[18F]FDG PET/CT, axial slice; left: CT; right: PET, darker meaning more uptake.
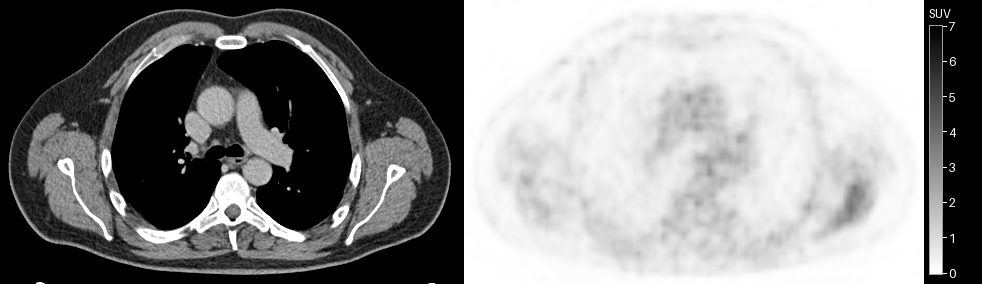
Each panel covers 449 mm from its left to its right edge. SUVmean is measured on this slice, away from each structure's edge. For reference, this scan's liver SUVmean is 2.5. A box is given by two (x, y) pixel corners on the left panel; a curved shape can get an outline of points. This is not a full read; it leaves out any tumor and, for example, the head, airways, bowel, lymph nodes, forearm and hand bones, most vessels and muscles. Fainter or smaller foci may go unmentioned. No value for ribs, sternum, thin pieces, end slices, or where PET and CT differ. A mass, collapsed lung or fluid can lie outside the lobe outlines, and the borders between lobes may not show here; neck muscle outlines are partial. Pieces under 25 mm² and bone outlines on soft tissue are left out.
The slice passes through the chest.
The left lower lobe is at (258, 164)-(348, 229), SUVmean 0.5, well below the liver. The right lower lobe is at outline (216, 162) (220, 165) (217, 181) (208, 203) (195, 217) (169, 229) (148, 221) (147, 216) (203, 187), SUVmean 0.6, well below the liver. The left upper lobe is at (218, 41)-(349, 170), SUVmean 0.4, well below the liver. Right upper lobe (112, 45)-(215, 217): SUVmean 0.5, well below the liver. Aorta, (198, 87)-(234, 124) and (242, 158)-(272, 186), SUVmean 1.7, below the liver. The pulmonary artery is at (236, 91)-(289, 163), SUVmean 1.6, below the liver. Left deep back muscles, (238, 227)-(272, 249), SUVmean 1.1. The right deep back muscles are at (193, 225)-(228, 249), SUVmean 1.1. The left scapula is at outline (391, 165) (403, 168) (403, 173) (389, 184) (379, 206) (356, 228) (347, 244) (346, 240) (352, 229) (365, 219) (379, 202) (386, 184) (387, 170). Right scapula: outline (67, 158) (73, 164) (74, 187) (78, 196) (88, 210) (103, 223) (110, 239) (106, 237) (100, 224) (81, 205) (74, 193) (71, 178) (59, 168) (58, 162). Sternum at (216, 36)-(245, 49). Vertebrae (parts of two levels): outline (228, 175) (238, 175) (244, 181) (247, 194) (241, 186) (235, 189) (241, 192) (245, 209) (267, 224) (269, 228) (265, 231) (247, 220) (235, 225) (219, 222) (204, 231) (197, 231) (196, 227) (219, 209) (214, 193) (220, 178) and (228, 230)-(235, 248). Right ribs: (125, 48)-(161, 89) and (102, 150)-(111, 177) and (110, 191)-(124, 215) and outline (212, 197) (216, 209) (195, 228) (187, 229) (181, 237) (152, 241) (138, 230) (172, 231) (184, 227) (206, 208). Left ribs: outline (306, 45) (314, 51) (315, 55) (334, 76) (345, 93) (349, 109) (342, 101) (326, 71) (304, 50) and (350, 156)-(360, 186) and outline (251, 198) (274, 221) (303, 238) (292, 240) (272, 233) (269, 225) (249, 209) (248, 201) and (332, 207)-(348, 227).
Focal uptake at the level of the chest, 16 cm left of the midline, next to the left scapula, at (389, 186)-(392, 195): peak SUV 3.7 in this picture. Focal uptake at the level of the chest, 15 cm left of the midline, next to the left scapula, at (384, 199)-(389, 214): peak SUV 3.7 in this picture.